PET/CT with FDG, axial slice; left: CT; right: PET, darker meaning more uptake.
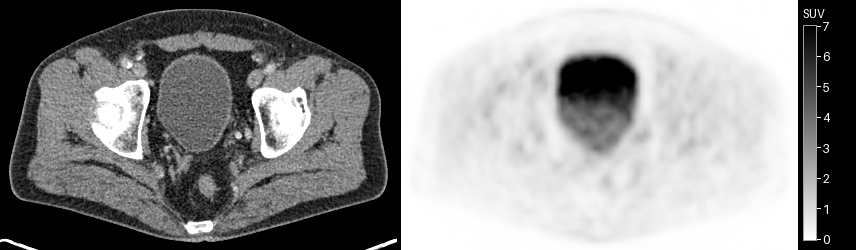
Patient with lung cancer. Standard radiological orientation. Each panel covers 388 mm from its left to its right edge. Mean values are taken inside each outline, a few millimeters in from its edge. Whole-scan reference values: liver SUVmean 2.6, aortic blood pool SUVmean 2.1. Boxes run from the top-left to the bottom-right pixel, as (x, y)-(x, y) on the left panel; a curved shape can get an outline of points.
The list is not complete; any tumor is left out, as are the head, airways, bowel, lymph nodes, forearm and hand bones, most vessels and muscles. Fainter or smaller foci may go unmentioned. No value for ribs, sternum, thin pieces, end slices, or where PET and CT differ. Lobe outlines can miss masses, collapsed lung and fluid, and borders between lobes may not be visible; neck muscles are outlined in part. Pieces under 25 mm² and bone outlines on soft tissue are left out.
The slice passes through the pelvis.
Urinary bladder (157, 55)-(231, 134): peak above SUV 7, the top of the scale. Left external iliac or femoral artery at (264, 62)-(275, 74). Right external iliac or femoral artery: (121, 58)-(130, 67). Left external iliac or femoral vein: (247, 68)-(264, 86). The right external iliac or femoral vein is at (131, 62)-(146, 77). Left gluteus maximus, outline (358, 156) (360, 180) (351, 188) (296, 201) (252, 223) (238, 223) (231, 218) (248, 196) (271, 182) (324, 172), SUVmean 0.5. The right gluteus maximus is at outline (44, 148) (62, 161) (100, 168) (138, 185) (174, 219) (174, 229) (159, 228) (103, 201) (44, 188) (33, 175) (34, 165), SUVmean 0.5. Left gluteus medius, (290, 85)-(363, 169), SUVmean 0.8. The right gluteus medius is at (38, 81)-(78, 158), SUVmean 0.8. Left gluteus minimus outline (322, 85) (329, 87) (329, 123) (311, 146) (293, 155) (312, 123): SUVmean 0.9. Right gluteus minimus outline (73, 99) (77, 101) (83, 120) (103, 147) (85, 141) (68, 123) (68, 107): SUVmean 1.0. The left iliopsoas is at (268, 59)-(323, 89), SUVmean 0.9. The right iliopsoas is at (87, 56)-(129, 84), SUVmean 0.8. Left ilium and acetabulum, (251, 87)-(309, 157), SUVmean 1.1. Right ilium and acetabulum, (94, 79)-(149, 158), SUVmean 0.9. The coccyx or lowest sacrum is at (185, 221)-(212, 232). Right femur at (95, 104)-(119, 124).